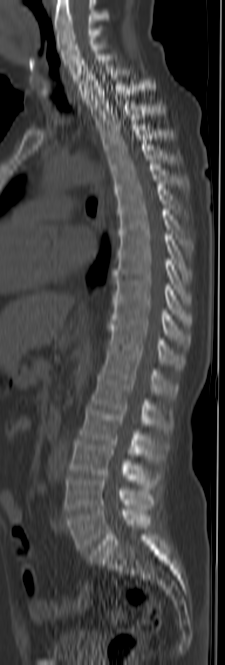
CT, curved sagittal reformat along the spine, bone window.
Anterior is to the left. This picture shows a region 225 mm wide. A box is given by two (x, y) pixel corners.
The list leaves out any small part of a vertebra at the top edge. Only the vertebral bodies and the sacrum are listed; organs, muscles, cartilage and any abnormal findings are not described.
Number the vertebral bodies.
Vertebral levels from the top down:
C2: (54, 0)-(72, 29) (only partly shown)
C3: (57, 30)-(74, 44)
C4: (62, 45)-(79, 61)
C5: (70, 60)-(87, 76)
C6: (79, 75)-(96, 95)
C7: (87, 93)-(104, 106)
T1: (96, 108)-(115, 124)
T2: (101, 125)-(121, 145)
T3: (107, 145)-(129, 166)
T4: (112, 165)-(136, 189)
T5: (117, 189)-(142, 209)
T6: (120, 210)-(148, 229)
T7: (120, 230)-(149, 254)
T8: (118, 255)-(150, 274)
T9: (117, 280)-(149, 299)
T10: (112, 300)-(149, 324)
T11: (110, 325)-(145, 354)
T12: (103, 355)-(137, 379)
L1: (94, 380)-(130, 409)
L2: (83, 410)-(121, 439)
L3: (70, 445)-(111, 474)
L4: (64, 480)-(103, 509)
L5: (69, 510)-(108, 545)
Sacrum and coccyx: (89, 535)-(191, 654)